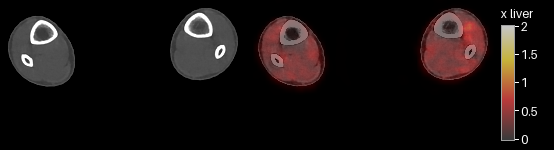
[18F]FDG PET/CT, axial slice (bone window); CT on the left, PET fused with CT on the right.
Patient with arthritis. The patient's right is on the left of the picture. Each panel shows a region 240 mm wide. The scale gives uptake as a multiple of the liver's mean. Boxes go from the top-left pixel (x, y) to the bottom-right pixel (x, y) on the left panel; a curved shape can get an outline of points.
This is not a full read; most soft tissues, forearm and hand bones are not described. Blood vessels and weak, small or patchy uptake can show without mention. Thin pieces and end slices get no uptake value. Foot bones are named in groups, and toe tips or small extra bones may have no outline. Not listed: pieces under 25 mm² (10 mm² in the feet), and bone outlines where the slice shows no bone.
Lower legs.
| Structure | Location | Uptake |
|---|---|---|
| left fibula | (215, 44) to (225, 57) | - |
| right fibula | (20, 54) to (33, 67) | - |
| left tibia | (185, 12) to (213, 37) | mean uptake 0.1 times the liver's |
| right tibia | (30, 18) to (58, 45) | mean uptake 0.1 times the liver's |